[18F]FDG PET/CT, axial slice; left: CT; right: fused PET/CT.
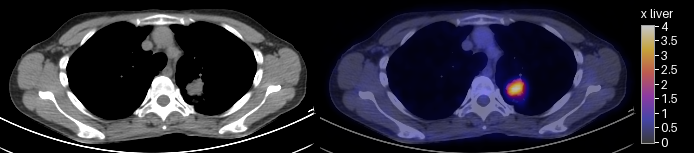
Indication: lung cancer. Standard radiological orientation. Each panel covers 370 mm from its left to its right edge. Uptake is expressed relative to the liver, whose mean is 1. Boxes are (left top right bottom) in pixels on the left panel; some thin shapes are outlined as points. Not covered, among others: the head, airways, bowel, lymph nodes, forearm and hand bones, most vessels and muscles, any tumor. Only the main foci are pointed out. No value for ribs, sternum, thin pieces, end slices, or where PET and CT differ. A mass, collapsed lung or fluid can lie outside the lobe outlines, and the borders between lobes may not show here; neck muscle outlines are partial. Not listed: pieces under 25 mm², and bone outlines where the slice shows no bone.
Thoracic level.
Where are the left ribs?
At (224 25 241 38) and (254 51 262 63) and (254 71 261 85) and (176 91 195 112) and (222 94 249 116).
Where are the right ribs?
At (81 31 93 44) and (60 57 67 68) and (60 74 67 86) and (141 91 150 106) and (69 93 90 116) and (134 108 140 113).
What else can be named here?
Sternum: (137 14 183 24)
Left scapula: outline 271,85 278,85 280,88 270,92 261,105 246,117 244,130 227,129 220,132 223,126 257,107
Right scapula: outline 42,91 51,92 57,105 66,114 100,131 103,137 79,135 77,125 61,112 52,100 42,98 39,95
Left deep back muscles: (168 112 189 126)
Right upper lobe: (67 22 157 119); mean uptake 0.2 times the liver's
Right deep back muscles: (135 113 160 128); mean uptake 0.3 times the liver's
Left upper lobe: (171 22 255 114); mean uptake 0.2 times the liver's
Vertebrae (parts of two levels): (153 77 172 87) and (138 83 187 117)
Focal uptake in the left lung field, in or next to the left upper lobe, at (185 79 205 97): peak uptake 3.9 times the liver's mean.